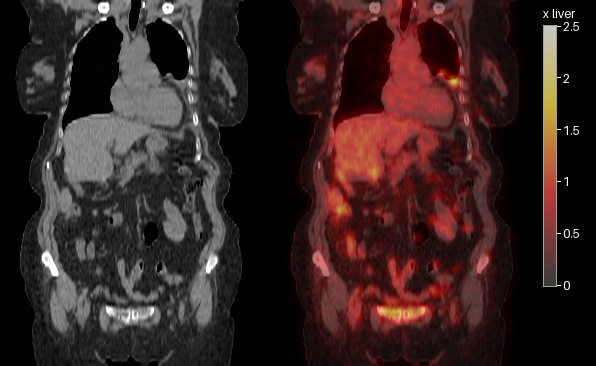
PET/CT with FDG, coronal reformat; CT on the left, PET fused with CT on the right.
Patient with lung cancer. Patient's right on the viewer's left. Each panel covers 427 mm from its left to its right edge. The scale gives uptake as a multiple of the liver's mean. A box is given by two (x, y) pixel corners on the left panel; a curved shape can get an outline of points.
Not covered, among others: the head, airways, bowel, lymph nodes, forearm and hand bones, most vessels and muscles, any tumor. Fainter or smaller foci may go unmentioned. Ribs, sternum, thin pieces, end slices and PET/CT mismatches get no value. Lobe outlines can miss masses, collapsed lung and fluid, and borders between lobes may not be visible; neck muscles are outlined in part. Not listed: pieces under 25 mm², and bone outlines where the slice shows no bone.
The plane lies in the front part of the trunk.
Anatomy and uptake:
Liver: (63, 116)-(158, 180) and (60, 191)-(71, 212); here 1.0 times the whole liver's mean
Lower lobe of the right lung: outline (95, 103) (96, 106) (108, 106) (110, 103) (112, 108) (109, 109) (109, 112) (89, 112) (88, 115) (76, 115) (75, 118) (67, 121) (63, 127) (63, 119) (68, 106) (94, 106)
Middle lobe of the right lung: (69, 72)-(116, 105); about 0.1 x liver
Upper lobe of the left lung: (147, 19)-(188, 77); about 0.2 x liver
Upper lobe of the right lung: (73, 19)-(121, 74); about 0.2 x liver
Pancreas: outline (132, 153) (146, 153) (148, 160) (149, 153) (153, 153) (161, 171) (150, 171) (147, 163) (144, 162) (145, 156) (136, 155) (134, 162) (127, 166) (124, 177) (117, 177) (126, 160) (131, 159); about 0.6 x liver
Stomach with its contents: (146, 135)-(166, 152); about 0.7 x liver
Left lobe of the thyroid: (141, 0)-(148, 8)
Right lobe of the thyroid: (125, 0)-(130, 8)
Heart muscle: outline (157, 84) (163, 84) (164, 88) (171, 88) (176, 96) (179, 97) (182, 106) (179, 124) (157, 124) (144, 112) (140, 100) (149, 100) (153, 112) (162, 122) (177, 121) (179, 115) (178, 103) (170, 93) (158, 93) (157, 96) (150, 96) (149, 88) (156, 88)
Right atrium: (109, 78)-(136, 118); about 0.8 x liver
Left ventricle: (142, 91)-(178, 121); about 0.7 x liver
Right ventricle: (129, 100)-(152, 121); about 0.6 x liver
Aorta: (123, 41)-(149, 93); about 0.8 x liver
Left femoral artery: (178, 300)-(183, 318)
Right external iliac or femoral artery: (78, 288)-(86, 321)
Right femoral vein: (83, 300)-(89, 318)
Portal or splenic vein: (128, 156)-(144, 171) and (107, 144)-(112, 149)
Pulmonary trunk: (141, 63)-(159, 87); about 0.8 x liver
Left iliopsoas muscle: (191, 266)-(204, 302)
Right iliopsoas muscle: (58, 272)-(77, 309); about 0.4 x liver
Left pubis: (131, 307)-(153, 321)
Left iliac bone: (206, 257)-(216, 271)
Right pubis: (106, 307)-(130, 321); about 1.5 x liver
Right iliac bone: (42, 250)-(57, 274)
Left clavicle: (163, 3)-(172, 15)
Right clavicle: (98, 3)-(108, 12)
Right ribs: (101, 16)-(105, 21) and (59, 128)-(61, 137)
Left ribs: (162, 19)-(170, 24) and (178, 31)-(182, 37) and (187, 47)-(190, 55) and (189, 66)-(192, 74) and (189, 81)-(191, 87) and (189, 94)-(192, 102) and (193, 113)-(197, 124) and (197, 138)-(199, 149) and (197, 153)-(199, 159)
Focal uptake in the chest, left of the midline, next to the upper lobe of the left lung, at (178, 78)-(185, 83): up to 1.9 x liver.